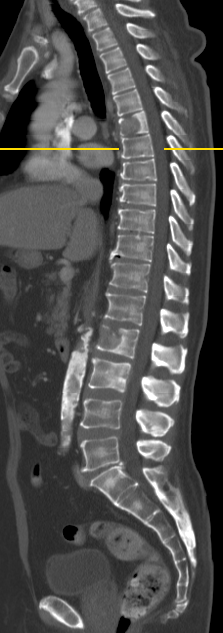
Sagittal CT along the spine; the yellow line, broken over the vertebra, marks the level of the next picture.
Level: T7.
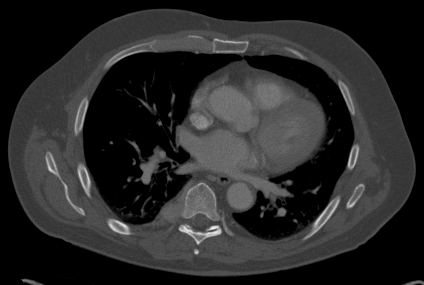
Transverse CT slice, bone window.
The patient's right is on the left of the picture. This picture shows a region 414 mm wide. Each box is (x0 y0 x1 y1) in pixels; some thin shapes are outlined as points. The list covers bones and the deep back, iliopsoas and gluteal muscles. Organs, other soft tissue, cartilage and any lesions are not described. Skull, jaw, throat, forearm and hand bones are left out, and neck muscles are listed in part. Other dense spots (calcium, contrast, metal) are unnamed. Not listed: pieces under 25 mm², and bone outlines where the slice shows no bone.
On this slice:
- Part of T6: (194 248 198 253)
- T7 vertebra: (182 183 218 219) and outline 181,225 193,231 201,232 215,231 220,228 221,233 208,236 198,244 192,236 179,230
- Part of T8: (208 225 218 230)
- Left 5th rib: (339 82 354 114)
- Left 6th rib: (347 145 358 170)
- Left 7th rib: outline 336,197 338,197 338,202 329,218 312,235 302,239
- Left 8th rib: (220 215 231 233)
- Right 4th rib: outline 150,42 153,42 153,50 127,54 109,67 104,68 105,63 119,52
- Right 5th rib: (74 99 87 136)
- Right 6th rib: (77 165 90 198)
- Right 7th rib: (108 220 132 235)
- Sternum: (211 38 248 52)
- Left scapula: (346 184 364 208)
- Right scapula: outline 48,152 52,155 58,172 67,187 69,198 82,209 83,215 69,203 61,181 48,169 45,160
- Left deep back muscles: (204 237 250 258)
- Right deep back muscles: (147 234 192 255)